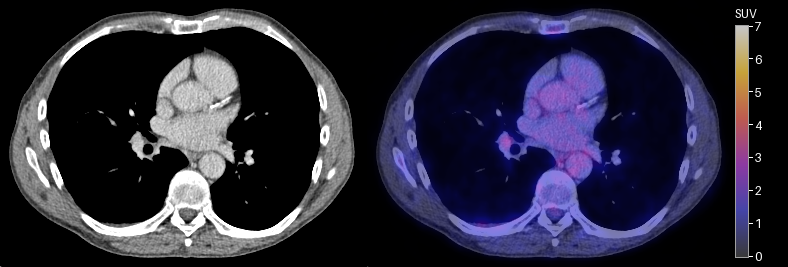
[18F]FDG PET/CT, transverse slice; CT on the left, PET fused with CT on the right.
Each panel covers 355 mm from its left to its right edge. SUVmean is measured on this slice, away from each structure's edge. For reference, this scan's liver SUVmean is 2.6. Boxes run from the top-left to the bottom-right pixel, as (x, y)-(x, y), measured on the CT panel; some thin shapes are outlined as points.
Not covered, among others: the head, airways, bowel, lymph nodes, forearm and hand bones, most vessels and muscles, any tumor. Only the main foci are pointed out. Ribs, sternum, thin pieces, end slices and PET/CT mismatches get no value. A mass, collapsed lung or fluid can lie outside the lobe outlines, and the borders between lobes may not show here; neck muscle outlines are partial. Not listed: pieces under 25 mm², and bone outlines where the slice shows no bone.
Thoracic level.
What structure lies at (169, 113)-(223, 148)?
Left atrium, SUVmean 1.8, below the liver.
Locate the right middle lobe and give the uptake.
At (47, 55)-(157, 148); SUVmean 0.4, well below the liver.
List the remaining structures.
Right deep back muscles: (144, 227)-(182, 248); SUVmean 0.9
Left lower lobe: (210, 132)-(319, 229); SUVmean 0.5, well below the liver
Aorta: (172, 81)-(206, 109) and (200, 152)-(225, 178); SUVmean 2.1, below the liver
Right ribs: (61, 32)-(102, 66) and (38, 101)-(45, 120) and (41, 130)-(49, 149) and (52, 164)-(63, 189) and outline (167, 200) (172, 207) (171, 213) (151, 231) (140, 234) (106, 234) (96, 231) (83, 217) (88, 216) (112, 229) (125, 229) (156, 216)
Right lower lobe: (52, 136)-(186, 223); SUVmean 0.5, well below the liver
Vertebrae (parts of three levels): (172, 172)-(206, 188) and (193, 199)-(206, 208) and (172, 212)-(182, 223) and (192, 213)-(203, 223) and (172, 221)-(203, 235) and (186, 238)-(191, 245)
Sternum: (172, 20)-(203, 33)
Right upper lobe: (76, 32)-(202, 83); SUVmean 0.3, well below the liver
Right scapula: (26, 148)-(48, 185)
Left deep back muscles: (193, 229)-(229, 248); SUVmean 0.9
Junction of the right ventricular outflow tract and the main pulmonary artery: (193, 55)-(236, 97); SUVmean 1.6, below the liver
Left ribs: (268, 28)-(291, 49) and (318, 87)-(325, 111) and (320, 127)-(328, 144) and (312, 161)-(320, 183) and outline (208, 204) (222, 221) (249, 232) (269, 229) (290, 213) (297, 212) (293, 220) (276, 234) (240, 237) (222, 233) (206, 217) (204, 209)
Left upper lobe: (195, 27)-(319, 148); SUVmean 0.3, well below the liver
Right atrium: (157, 70)-(177, 98)
Left scapula: (328, 169)-(334, 177)